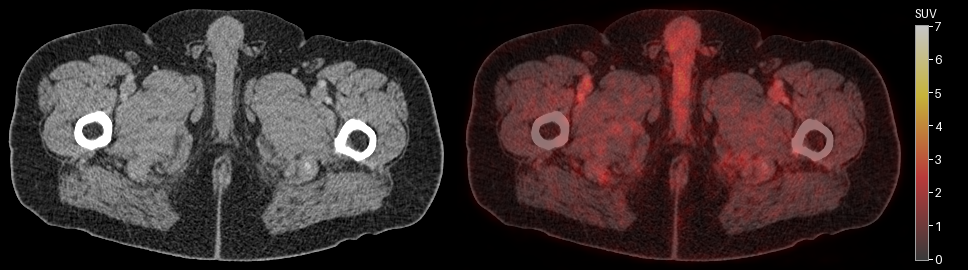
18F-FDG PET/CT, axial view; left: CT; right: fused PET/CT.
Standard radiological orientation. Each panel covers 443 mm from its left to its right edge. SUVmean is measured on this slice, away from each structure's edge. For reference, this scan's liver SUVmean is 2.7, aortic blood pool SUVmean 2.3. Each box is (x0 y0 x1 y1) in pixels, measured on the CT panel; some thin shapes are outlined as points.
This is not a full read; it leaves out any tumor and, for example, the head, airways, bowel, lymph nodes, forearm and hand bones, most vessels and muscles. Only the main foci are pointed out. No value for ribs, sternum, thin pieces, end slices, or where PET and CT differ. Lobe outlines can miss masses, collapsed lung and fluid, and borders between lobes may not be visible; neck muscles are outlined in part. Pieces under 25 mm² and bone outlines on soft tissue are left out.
Upper thighs.
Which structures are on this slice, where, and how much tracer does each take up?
Anatomy and uptake:
Left gluteus maximus: (267 173 384 230); SUVmean 0.8
Right gluteus maximus: (65 168 172 226); SUVmean 0.7
Left femur: (333 119 376 161); SUVmean 0.9
Right femur: (74 111 111 150); SUVmean 0.8